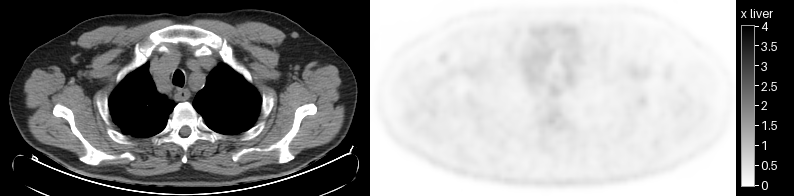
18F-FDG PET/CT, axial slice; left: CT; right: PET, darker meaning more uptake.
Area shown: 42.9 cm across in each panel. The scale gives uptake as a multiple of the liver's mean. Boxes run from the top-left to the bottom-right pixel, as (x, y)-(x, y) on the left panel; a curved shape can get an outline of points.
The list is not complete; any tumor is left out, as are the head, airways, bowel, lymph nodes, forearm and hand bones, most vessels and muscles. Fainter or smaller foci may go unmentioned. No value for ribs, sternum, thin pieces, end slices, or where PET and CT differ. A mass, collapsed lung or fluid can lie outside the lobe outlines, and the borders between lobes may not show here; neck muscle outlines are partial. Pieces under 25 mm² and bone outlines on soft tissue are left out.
Thoracic level.
Left upper lobe (193, 64)-(260, 134): mean uptake 0.2 times the liver's. Right upper lobe, (108, 64)-(174, 137), mean uptake 0.3 times the liver's. Left deep back muscles (189, 141)-(215, 160): mean uptake 0.3 times the liver's. The right deep back muscles are at (153, 143)-(180, 162), mean uptake 0.3 times the liver's. The left clavicle is at (196, 45)-(211, 55). Right clavicle at (157, 45)-(167, 51). Left scapula outline (309, 103) (315, 106) (316, 111) (302, 119) (290, 144) (289, 150) (293, 155) (291, 159) (281, 161) (280, 150) (275, 147) (264, 151) (247, 151) (234, 159) (243, 149) (265, 148) (277, 142) (291, 128) (296, 110): mean uptake 0.3 times the liver's. Right scapula outline (58, 103) (72, 112) (76, 127) (95, 148) (116, 156) (128, 152) (133, 157) (104, 158) (96, 163) (83, 161) (81, 157) (85, 150) (81, 141) (72, 133) (69, 123) (53, 113) (53, 108): mean uptake 0.4 times the liver's. Sternum at (156, 25)-(209, 45). Vertebrae (parts of two levels) at (175, 103)-(192, 110) and outline (181, 108) (193, 111) (196, 128) (210, 135) (213, 141) (197, 138) (185, 149) (174, 141) (158, 143) (172, 132) (173, 118). The right ribs are at outline (136, 50) (146, 53) (147, 56) (144, 62) (118, 81) (118, 75) (123, 67) (137, 57) and (97, 100)-(107, 122) and (164, 122)-(170, 131) and (109, 130)-(129, 143). The left ribs are at outline (226, 46) (231, 50) (231, 57) (248, 73) (250, 80) (228, 64) (225, 54) and (262, 96)-(272, 114) and (198, 119)-(205, 127) and (243, 124)-(262, 139).